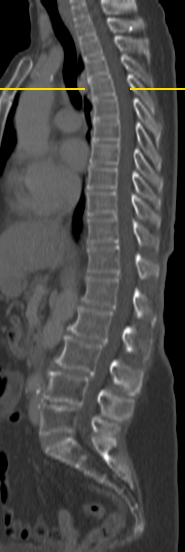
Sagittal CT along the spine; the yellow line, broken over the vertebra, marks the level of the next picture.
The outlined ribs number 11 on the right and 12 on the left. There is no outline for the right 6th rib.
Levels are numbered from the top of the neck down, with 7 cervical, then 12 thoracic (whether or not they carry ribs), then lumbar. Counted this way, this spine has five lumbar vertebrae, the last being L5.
The slice is at T5.
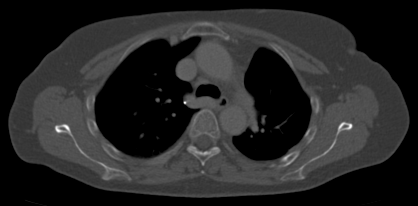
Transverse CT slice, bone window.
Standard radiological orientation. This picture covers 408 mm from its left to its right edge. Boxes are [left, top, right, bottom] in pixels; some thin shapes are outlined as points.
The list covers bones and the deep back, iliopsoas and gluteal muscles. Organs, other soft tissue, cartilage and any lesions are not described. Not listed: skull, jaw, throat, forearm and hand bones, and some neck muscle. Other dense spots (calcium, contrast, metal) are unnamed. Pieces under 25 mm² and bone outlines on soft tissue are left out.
Anatomy:
T5 vertebra: [189, 109, 219, 138] and [186, 146, 219, 163]
Left 2nd rib: [272, 44, 293, 68]
Left 3rd rib: [311, 98, 318, 112]
Left 4th rib: [305, 127, 316, 143]
Left 5th rib: [277, 152, 298, 166]
Right 2nd rib: [120, 38, 147, 60]
Right 3rd rib: [86, 96, 94, 109]
Right 4th rib: [88, 119, 97, 135]
Right 5th rib: [103, 144, 122, 160] and [168, 146, 179, 155]
Sternum: [187, 22, 223, 36]
Left scapula: outline 344,121 351,123 352,127 341,131 328,152 309,162 303,168 303,177 286,175 325,151 333,142 339,124
Right scapula: outline 59,124 66,124 69,127 78,146 88,156 124,171 127,176 118,174 104,178 104,169 101,165 84,155 67,133 59,133 55,130 55,126
Left deep back muscles: [208, 156, 236, 175]
Right deep back muscles: [171, 155, 198, 174]